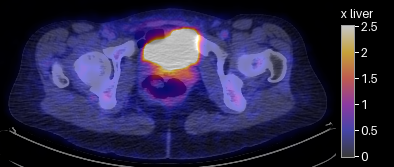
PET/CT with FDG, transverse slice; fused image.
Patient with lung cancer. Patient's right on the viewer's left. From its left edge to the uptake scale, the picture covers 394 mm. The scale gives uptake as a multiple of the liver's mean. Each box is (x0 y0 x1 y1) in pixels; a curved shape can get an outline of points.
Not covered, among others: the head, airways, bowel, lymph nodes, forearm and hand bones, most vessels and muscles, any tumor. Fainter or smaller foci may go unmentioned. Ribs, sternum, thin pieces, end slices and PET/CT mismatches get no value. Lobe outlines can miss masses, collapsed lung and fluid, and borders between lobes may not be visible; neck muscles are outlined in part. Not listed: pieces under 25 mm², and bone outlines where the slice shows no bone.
Pelvic level.
Outlined structures:
Urinary bladder: (140 30 198 63); peak above 2.5 times the liver's mean, the top of the scale
Left femoral artery: (221 30 227 37)
Right femoral artery: (102 30 107 36)
Left femoral vein: (218 33 222 38)
Right femoral vein: (107 32 115 39)
Left gluteus maximus: (187 84 291 134); mean uptake 0.3 times the liver's
Right gluteus maximus: (44 87 152 134); mean uptake 0.3 times the liver's
Right gluteus medius: (36 46 53 80); mean uptake 0.4 times the liver's
Left iliopsoas: (232 32 256 49); mean uptake 0.3 times the liver's
Right iliopsoas: (79 31 101 46); mean uptake 0.4 times the liver's
Left acetabulum, superior pubic ramus and ischium: outline 197,36 213,43 224,52 223,72 234,75 241,81 240,91 245,105 240,112 226,105 217,71 217,57 213,52 204,55 195,48; mean uptake 0.6 times the liver's
Right acetabulum, superior pubic ramus and ischium: outline 129,41 133,42 134,51 120,60 115,104 105,109 100,106 98,96 90,90 93,85 107,78 111,79 114,74 112,60 104,54 103,49; mean uptake 0.6 times the liver's
Left femur: (236 50 286 81); mean uptake 0.3 times the liver's
Right femur: (73 51 111 85) and (53 63 67 87); mean uptake 0.4 times the liver's